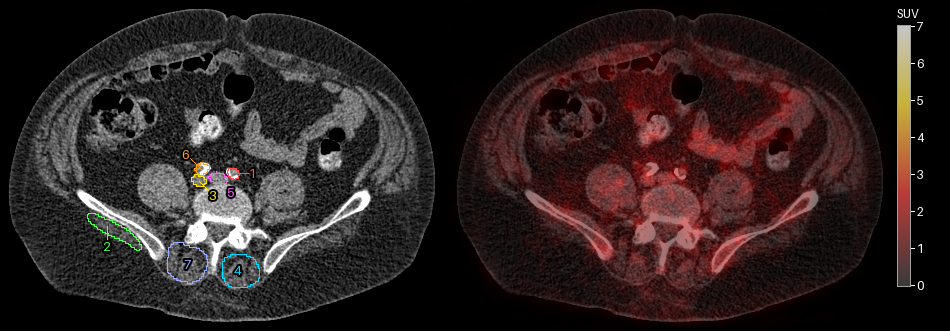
[18F]FDG PET/CT, axial view; CT on the left, PET fused with CT on the right.
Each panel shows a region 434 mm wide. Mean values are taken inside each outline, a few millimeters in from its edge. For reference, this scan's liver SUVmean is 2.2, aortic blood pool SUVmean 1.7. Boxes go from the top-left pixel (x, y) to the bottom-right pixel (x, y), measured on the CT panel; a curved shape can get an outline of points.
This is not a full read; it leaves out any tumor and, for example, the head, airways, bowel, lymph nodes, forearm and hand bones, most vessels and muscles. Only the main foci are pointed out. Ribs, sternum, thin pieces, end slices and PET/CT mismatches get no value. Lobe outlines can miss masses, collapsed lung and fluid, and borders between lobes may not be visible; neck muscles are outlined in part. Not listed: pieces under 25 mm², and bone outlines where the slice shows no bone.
Pelvic level.
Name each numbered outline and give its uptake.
1: left common iliac artery
2: right gluteus medius, SUVmean 0.5
3: right common iliac vein
4: left deep back muscles, SUVmean 0.9
5: left common iliac vein
6: right common iliac artery
7: right deep back muscles, SUVmean 0.8
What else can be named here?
Left gluteus medius: outline (348, 216) (361, 219) (360, 229) (350, 240) (292, 263) (284, 263) (284, 257) (294, 245) (329, 230); SUVmean 0.5
Left psoas: (256, 171) to (303, 221); SUVmean 0.9
Left iliacus: (284, 227) to (303, 235)
Right psoas: (140, 165) to (187, 210); SUVmean 1.3
Right iliacus: (122, 211) to (149, 226)
Left ilium: outline (359, 190) (367, 190) (370, 196) (363, 209) (294, 244) (269, 273) (264, 272) (265, 256) (277, 241) (320, 227); SUVmean 1.4
Right ilium: outline (77, 190) (86, 191) (114, 213) (152, 233) (163, 244) (163, 256) (154, 260) (135, 233) (83, 203); SUVmean 1.4
Vertebrae (parts of two levels): outline (204, 213) (238, 217) (242, 227) (261, 230) (266, 238) (253, 236) (246, 247) (240, 247) (239, 239) (231, 236) (219, 247) (213, 266) (213, 242) (218, 244) (227, 239) (236, 225) (205, 219) (206, 233) (197, 232) (192, 243) (187, 243) (188, 227) and (177, 220) to (184, 224) and (194, 234) to (206, 241) and (230, 237) to (239, 247); SUVmean 1.4